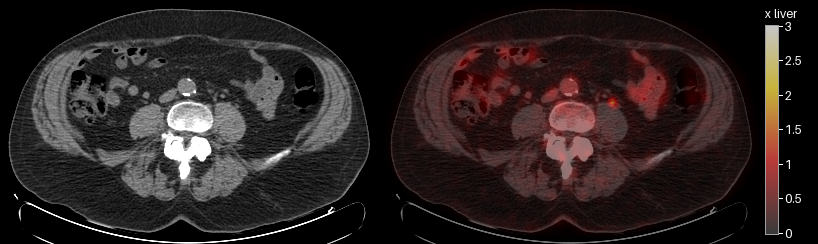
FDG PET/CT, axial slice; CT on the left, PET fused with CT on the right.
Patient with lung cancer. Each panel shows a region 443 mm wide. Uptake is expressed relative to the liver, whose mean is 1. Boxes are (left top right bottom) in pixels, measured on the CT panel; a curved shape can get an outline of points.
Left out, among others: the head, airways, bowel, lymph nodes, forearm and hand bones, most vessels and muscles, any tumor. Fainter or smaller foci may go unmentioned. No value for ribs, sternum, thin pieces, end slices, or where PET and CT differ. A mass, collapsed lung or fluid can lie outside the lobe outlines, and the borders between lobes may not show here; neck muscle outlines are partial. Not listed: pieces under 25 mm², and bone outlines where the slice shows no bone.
Lower abdomen, at the iliac crests.
Aorta (177 78 195 95): mean uptake 0.7 times the liver's. Inferior vena cava at (160 89 175 101). Left deep back muscles (192 157 244 198): mean uptake 0.2 times the liver's. The right deep back muscles are at (124 154 178 198), mean uptake 0.2 times the liver's. Left psoas, (215 104 243 141), mean uptake 0.2 times the liver's. The right psoas is at (131 105 162 136), mean uptake 0.2 times the liver's. Left ilium at (268 151 288 161). The vertebrae (parts of two levels) are at (167 102 212 131) and (164 137 181 154) and (192 137 210 156) and (167 142 204 178), mean uptake 0.6 times the liver's.